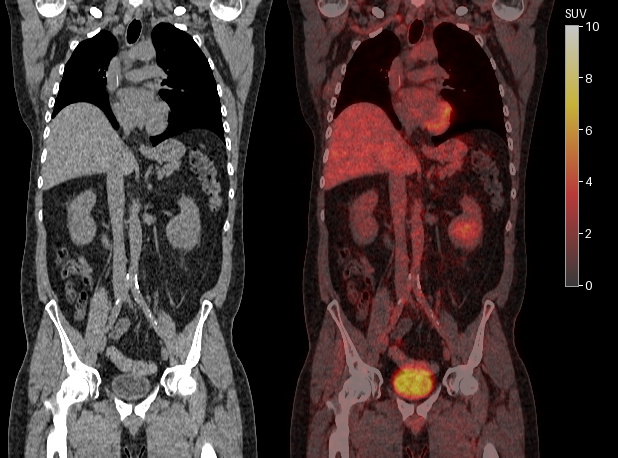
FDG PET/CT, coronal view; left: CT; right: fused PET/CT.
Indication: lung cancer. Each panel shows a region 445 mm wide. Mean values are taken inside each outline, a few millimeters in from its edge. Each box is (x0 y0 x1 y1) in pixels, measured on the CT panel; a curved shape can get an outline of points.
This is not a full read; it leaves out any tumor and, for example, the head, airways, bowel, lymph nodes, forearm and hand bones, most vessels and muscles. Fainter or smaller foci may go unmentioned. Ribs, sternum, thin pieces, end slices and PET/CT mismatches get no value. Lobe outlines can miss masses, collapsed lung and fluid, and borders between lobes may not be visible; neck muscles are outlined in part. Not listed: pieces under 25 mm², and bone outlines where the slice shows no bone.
The plane lies in the middle of the trunk.
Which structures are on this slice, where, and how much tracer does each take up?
Outlined structures:
- Urinary bladder: (112 374 149 399); peak SUV 7.7 in this picture
- Left kidney: (166 195 199 249); SUVmean 2.7
- Right kidney: (68 191 96 243)
- Liver: (42 103 136 189); SUVmean 2.9
- Left lower lobe: outline 194,114 207,114 218,118 222,126 224,142 213,130 205,129 204,127 192,127 169,136 155,145 152,144 151,137 161,135 168,129 170,124; SUVmean 0.2
- Right lower lobe: outline 73,79 86,79 99,90 106,92 108,108 117,124 116,129 112,127 108,116 101,108 86,100 70,102 62,106 52,117 60,84; SUVmean 0.5
- Right middle lobe: (60 64 105 89); SUVmean 0.5
- Left upper lobe: (152 24 220 123); SUVmean 0.4
- Right upper lobe: (67 32 116 70); SUVmean 0.5
- Pancreas: (156 161 179 175); SUVmean 2.3
- Stomach: (144 139 185 162); SUVmean 2.4
- Right thyroid lobe: (123 11 130 23)
- Myocardium: (146 103 169 134); SUVmean 4.3
- Left atrium: (120 88 155 125); SUVmean 2.1
- Right atrium: (111 101 129 127); SUVmean 1.4
- Left ventricle: (151 109 157 123)
- Aorta: (126 206 140 282) and (129 45 155 59); SUVmean 2.1
- Left iliac artery: outline 133,283 138,285 138,290 152,318 157,323 160,337 133,296 131,290; SUVmean 2.0
- Right iliac artery: outline 125,283 128,283 128,288 122,298 120,309 112,326 107,331 104,331 111,310 117,298 121,296; SUVmean 2.0
- Left iliac vein: (160 347 167 359)
- Left common iliac vein: (125 295 132 307)
- Right iliac vein: (98 336 106 352)
- Right common iliac vein: (115 291 120 297)
- Inferior vena cava: (107 160 125 284) and (120 118 133 136) and (120 145 125 153); SUVmean 1.8
- Portal and splenic vein: (158 173 162 179)
- Pulmonary artery: (125 66 157 82); SUVmean 1.9
- Left gluteus medius: (207 315 228 373); SUVmean 0.8
- Right gluteus medius: (29 317 50 391); SUVmean 0.8
- Left gluteus minimus: (200 328 216 378); SUVmean 1.0
- Right gluteus minimus: (50 325 61 374); SUVmean 1.4
- Left iliopsoas: (158 308 199 363) and (191 385 206 419); SUVmean 0.8
- Right iliopsoas: (59 289 108 365) and (67 413 72 425); SUVmean 0.9
- Left hip bone: outline 203,300 208,300 211,307 206,318 202,321 201,335 199,336 199,358 190,368 190,371 180,377 174,391 166,393 164,389 158,389 155,392 154,399 144,411 143,418 137,416 135,412 136,405 143,402 158,388 165,370 178,364 186,363 199,326; SUVmean 0.9
- Right ilium and acetabulum: outline 51,298 55,302 59,324 63,328 75,356 85,366 94,368 98,374 102,389 96,397 92,397 90,390 87,389 84,383 78,378 70,376 67,371 59,330 45,309; SUVmean 0.9
- Right pubic bone: (114 398 130 419); SUVmean 1.0
- Left clavicle: (175 8 184 14)
- Right clavicle: (90 8 100 18)
- Left femur: (178 375 195 395) and (200 443 215 457); SUVmean 0.7
- Right femur: (45 375 88 457); SUVmean 0.7
- Left humerus: (210 0 241 20); SUVmean 0.4
- Right humerus: (36 0 64 16); SUVmean 0.5
- Vertebra: (129 0 140 5)
- Right ribs: (88 28 99 37) and (70 41 77 50) and (60 66 63 74) and (53 83 58 93) and (48 98 53 108) and (45 113 49 121) and (43 128 48 138) and (41 150 45 162) and (38 176 41 187) and (39 210 41 219)
- Left ribs: (174 24 185 29) and (193 36 199 46) and (208 58 213 68) and (217 84 220 97) and (221 105 225 115) and (223 122 228 132) and (225 139 230 149) and (228 163 232 174) and (229 188 232 198) and (223 220 228 230)
On PET there is increased uptake at (183 225 185 228), in or next to the left kidney (peak SUV 4.9 in this picture).